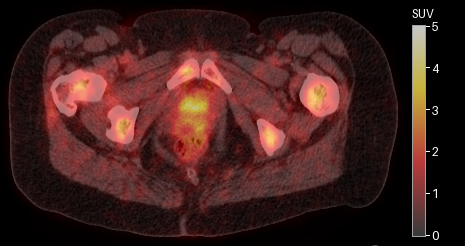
18F-FDG PET/CT, transverse slice; PET fused with CT.
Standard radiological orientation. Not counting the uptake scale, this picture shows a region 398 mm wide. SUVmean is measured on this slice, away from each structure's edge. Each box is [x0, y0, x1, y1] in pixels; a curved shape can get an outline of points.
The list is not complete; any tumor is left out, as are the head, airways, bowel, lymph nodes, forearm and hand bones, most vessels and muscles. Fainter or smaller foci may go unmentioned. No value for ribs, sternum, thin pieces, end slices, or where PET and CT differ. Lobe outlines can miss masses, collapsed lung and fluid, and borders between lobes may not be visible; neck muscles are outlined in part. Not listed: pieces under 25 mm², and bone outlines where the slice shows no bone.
The slice passes through the pelvis.
The left gluteus maximus is at [208, 123, 344, 204], mean SUV 0.6. Right gluteus maximus outline 51,116 91,151 108,159 132,163 143,173 168,183 175,191 175,201 168,205 146,204 66,175 51,156 48,133: mean SUV 0.8. Left iliopsoas muscle at [296, 72, 304, 81]. Right iliopsoas muscle [94, 56, 115, 71]: mean SUV 0.9. Left ischium [257, 119, 284, 155]: mean SUV 2.3. Left pubis [202, 57, 230, 93]: mean SUV 1.8. The right ischium is at [106, 106, 138, 144], mean SUV 2.1. The right pubis is at [166, 57, 198, 90], mean SUV 2.3. Coccyx or lowest sacrum at [189, 174, 195, 181]. Left femur [299, 73, 339, 117]: mean SUV 2.1. Right femur [51, 70, 107, 114]: mean SUV 1.7.